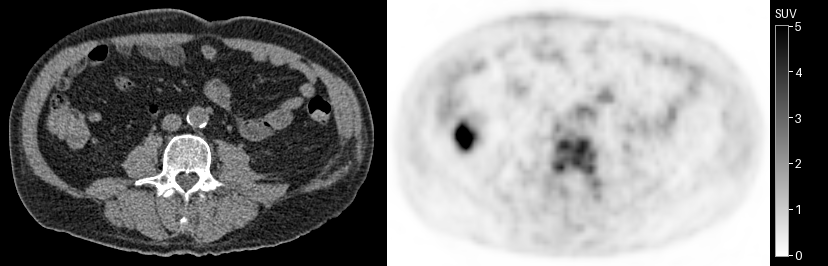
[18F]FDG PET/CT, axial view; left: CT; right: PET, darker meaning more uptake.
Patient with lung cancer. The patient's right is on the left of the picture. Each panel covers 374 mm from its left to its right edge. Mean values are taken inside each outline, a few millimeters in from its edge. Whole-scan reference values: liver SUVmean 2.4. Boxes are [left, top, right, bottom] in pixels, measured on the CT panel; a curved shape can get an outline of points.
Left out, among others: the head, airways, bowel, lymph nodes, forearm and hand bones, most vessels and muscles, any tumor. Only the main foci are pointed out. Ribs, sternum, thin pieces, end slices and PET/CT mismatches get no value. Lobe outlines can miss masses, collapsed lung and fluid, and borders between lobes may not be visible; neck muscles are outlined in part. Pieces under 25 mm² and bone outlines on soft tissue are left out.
Abdomen.
| Structure | Location | Uptake |
|---|---|---|
| aorta | [186, 106, 208, 127] | SUVmean 1.9, below the liver |
| inferior vena cava | [162, 114, 181, 130] | SUVmean 1.6, below the liver |
| left deep back muscles | [192, 191, 253, 238] | SUVmean 0.8 |
| right deep back muscles | [108, 188, 181, 238] | SUVmean 0.8 |
| left psoas | [217, 142, 250, 181] | SUVmean 0.8 |
| right psoas | [125, 135, 161, 176] | SUVmean 0.9 |
| vertebra | [136, 135, 219, 196] | SUVmean 3.1 |
There is increased uptake outside the named organs at [68, 124, 86, 149] (peak above SUV 5, the top of the scale).